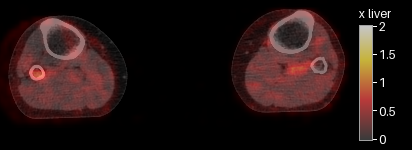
[18F]FDG PET/CT, axial slice; fused image.
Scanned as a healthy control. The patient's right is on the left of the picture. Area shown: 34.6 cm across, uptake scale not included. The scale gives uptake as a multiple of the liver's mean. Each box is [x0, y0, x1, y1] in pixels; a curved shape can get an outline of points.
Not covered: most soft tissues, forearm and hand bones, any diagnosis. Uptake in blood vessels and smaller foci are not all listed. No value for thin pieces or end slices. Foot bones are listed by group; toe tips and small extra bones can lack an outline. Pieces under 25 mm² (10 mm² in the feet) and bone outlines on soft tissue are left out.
Lower legs.
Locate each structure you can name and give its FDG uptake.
[{"structure": "left fibula", "location": "[311, 57, 327, 73]"}, {"structure": "right fibula", "location": "[29, 65, 44, 80]"}, {"structure": "left tibia", "location": "[269, 10, 313, 53]", "uptake": "mean uptake 0.1 times the liver's"}, {"structure": "right tibia", "location": "[40, 18, 84, 59]", "uptake": "mean uptake 0.2 times the liver's"}]